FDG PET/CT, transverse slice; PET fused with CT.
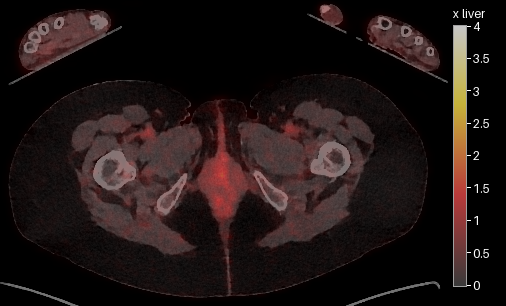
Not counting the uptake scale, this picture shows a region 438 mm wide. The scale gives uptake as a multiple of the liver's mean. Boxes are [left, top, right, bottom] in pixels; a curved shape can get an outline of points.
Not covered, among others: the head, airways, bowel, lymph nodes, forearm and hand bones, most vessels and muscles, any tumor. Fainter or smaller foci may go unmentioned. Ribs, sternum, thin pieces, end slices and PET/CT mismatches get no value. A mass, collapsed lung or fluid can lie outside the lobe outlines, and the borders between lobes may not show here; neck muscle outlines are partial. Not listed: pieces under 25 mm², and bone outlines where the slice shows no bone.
Pelvic level.
Left gluteus maximus, [267, 187, 350, 245], mean uptake 0.2 times the liver's. Right gluteus maximus, [87, 193, 184, 251], mean uptake 0.3 times the liver's. Left iliopsoas at [305, 140, 318, 151]. The right iliopsoas is at [123, 146, 132, 154]. The left inferior pubic (ischiopubic) ramus and ischium are at [254, 171, 287, 210], mean uptake 0.3 times the liver's. Right inferior pubic (ischiopubic) ramus and ischium [158, 177, 184, 213]: mean uptake 0.3 times the liver's. Left femur [312, 140, 349, 176]: mean uptake 0.2 times the liver's. Right femur [94, 149, 134, 188]: mean uptake 0.2 times the liver's.